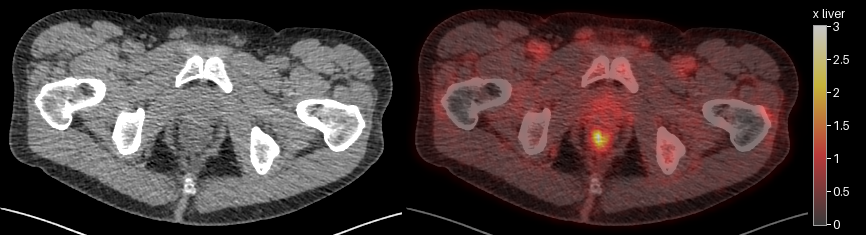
[18F]FDG PET/CT, transverse slice; left: CT; right: fused PET/CT.
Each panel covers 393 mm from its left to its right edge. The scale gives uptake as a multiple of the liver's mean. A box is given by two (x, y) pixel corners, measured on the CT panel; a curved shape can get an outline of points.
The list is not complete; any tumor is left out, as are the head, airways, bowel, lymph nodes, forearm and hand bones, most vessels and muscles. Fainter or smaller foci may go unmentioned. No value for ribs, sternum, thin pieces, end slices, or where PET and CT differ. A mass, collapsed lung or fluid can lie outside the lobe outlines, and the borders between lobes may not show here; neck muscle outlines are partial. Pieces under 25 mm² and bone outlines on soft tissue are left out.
The slice passes through the pelvis.
Anatomy and uptake:
- Left femoral artery: (281, 59)-(286, 65)
- Right femoral artery: (124, 40)-(132, 50)
- Right femoral vein: (133, 45)-(142, 51)
- Left gluteus maximus: (201, 153)-(357, 210); mean uptake 0.3 times the liver's
- Right gluteus maximus: outline (35, 126) (53, 132) (77, 132) (113, 159) (162, 176) (171, 186) (171, 196) (162, 202) (143, 201) (80, 168) (44, 155) (32, 144); mean uptake 0.3 times the liver's
- Left iliopsoas: (290, 68)-(325, 91); mean uptake 0.3 times the liver's
- Right iliopsoas: (78, 45)-(120, 71); mean uptake 0.3 times the liver's
- Left ischium: (250, 126)-(278, 175); mean uptake 0.7 times the liver's
- Left pubic bone: (204, 57)-(231, 93); mean uptake 0.7 times the liver's
- Right ischium: (112, 108)-(143, 155); mean uptake 0.4 times the liver's
- Right pubic bone: (176, 56)-(202, 85); mean uptake 0.7 times the liver's
- Coccyx or lowest sacrum: (185, 179)-(193, 192)
- Left femur: (296, 99)-(364, 151); mean uptake 0.2 times the liver's
- Right femur: (35, 77)-(106, 129); mean uptake 0.2 times the liver's
There is also increased uptake at (188, 132)-(195, 144) (peak uptake 2.9 times the liver's mean), outside the named organs.